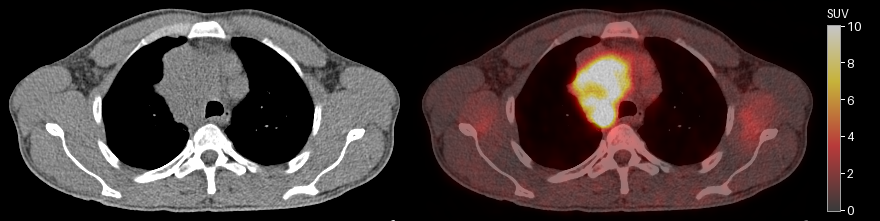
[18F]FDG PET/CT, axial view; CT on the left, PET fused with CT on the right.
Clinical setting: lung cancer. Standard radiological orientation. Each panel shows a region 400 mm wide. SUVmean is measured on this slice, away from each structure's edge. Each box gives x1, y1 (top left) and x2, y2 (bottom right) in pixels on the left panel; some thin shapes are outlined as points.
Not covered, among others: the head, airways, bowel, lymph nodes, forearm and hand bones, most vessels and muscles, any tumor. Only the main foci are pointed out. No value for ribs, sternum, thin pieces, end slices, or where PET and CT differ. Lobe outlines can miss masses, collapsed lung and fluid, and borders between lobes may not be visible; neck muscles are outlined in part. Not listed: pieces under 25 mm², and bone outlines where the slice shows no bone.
Chest.
Structures:
- Left upper lobe: x1=226 y1=38 x2=313 y2=164; SUVmean 0.5
- Right upper lobe: x1=103 y1=38 x2=188 y2=168; SUVmean 0.6
- Left deep back muscles: x1=217 y1=170 x2=248 y2=194; SUVmean 1.0
- Right deep back muscles: x1=171 y1=172 x2=205 y2=197; SUVmean 1.2
- Left scapula: outline 357,128 363,129 363,134 352,140 340,161 316,180 315,193 284,197 290,189 308,185 331,166 339,158 349,132
- Right scapula: outline 48,123 56,124 61,129 69,153 107,186 118,192 119,196 103,194 101,183 78,166 66,153 62,140 46,129
- Sternum: x1=190 y1=21 x2=223 y2=36
- Vertebrae (parts of two levels): x1=193 y1=124 x2=226 y2=150 and x1=175 y1=147 x2=204 y2=177 and x1=216 y1=151 x2=244 y2=174 and x1=205 y1=167 x2=215 y2=193
- Right ribs: x1=126 y1=39 x2=146 y2=60 and x1=94 y1=98 x2=100 y2=121 and outline 189,141 192,144 191,153 171,174 151,180 137,180 172,161 185,149 and x1=100 y1=142 x2=117 y2=168
- Left ribs: x1=264 y1=39 x2=302 y2=75 and x1=314 y1=109 x2=319 y2=134 and x1=224 y1=142 x2=261 y2=171 and x1=288 y1=153 x2=308 y2=172
An area of increased uptake lies in the chest, right of the midline, next to the right upper lobe and the spine, covering x1=155 y1=50 x2=223 y2=134; peak above SUV 10, the top of the scale. A focus of increased uptake lies in the chest, left of the midline, at x1=330 y1=110 x2=345 y2=137; peak SUV 3.1 in this picture. A focus of increased uptake lies in the chest, left of the midline, at x1=225 y1=57 x2=235 y2=76; peak SUV 2.9 in this picture.